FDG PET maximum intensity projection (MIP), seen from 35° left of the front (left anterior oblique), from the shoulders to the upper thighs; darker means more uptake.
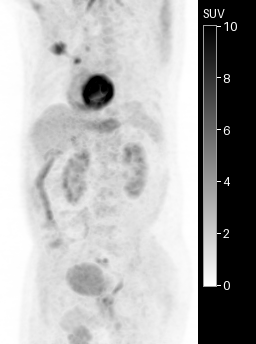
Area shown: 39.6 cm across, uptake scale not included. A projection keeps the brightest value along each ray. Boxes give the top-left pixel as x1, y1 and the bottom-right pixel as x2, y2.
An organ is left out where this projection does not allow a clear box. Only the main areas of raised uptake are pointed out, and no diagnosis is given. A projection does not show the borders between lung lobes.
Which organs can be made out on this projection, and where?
[{"structure": "heart", "location": "x1=61 y1=64 x2=115 y2=113", "uptake": "peak above SUV 10, the top of the scale"}, {"structure": "spleen", "location": "x1=114 y1=99 x2=163 y2=146", "uptake": "projected value about SUV 1.9"}, {"structure": "liver", "location": "x1=29 y1=104 x2=104 y2=169", "uptake": "projected value about SUV 2.3"}, {"structure": "left kidney", "location": "x1=116 y1=135 x2=149 y2=199", "uptake": "peak SUV 5.3 in this picture"}, {"structure": "right kidney", "location": "x1=56 y1=138 x2=96 y2=205", "uptake": "peak SUV 5.0 in this picture"}, {"structure": "urinary bladder", "location": "x1=65 y1=268 x2=115 y2=303", "uptake": "peak SUV 5.1 in this picture"}]
There is a focus of increased uptake in the right lung field, in or next to the right upper lobe (peak SUV 7.8 in this picture), at x1=49 y1=40 x2=67 y2=56. Focal uptake in the chest, right of the midline, at x1=72 y1=55 x2=81 y2=65: peak SUV 7.0 in this picture. A focus of increased uptake lies in the lower neck, left of the midline, at x1=85 y1=0 x2=96 y2=11; peak SUV 5.7 in this picture. There is a focus of increased uptake in the lower neck, near the midline (peak SUV 3.9 in this picture), at x1=97 y1=0 x2=107 y2=8. A focus of increased uptake lies in the right arm or shoulder, at x1=31 y1=2 x2=42 y2=12; peak SUV 3.9 in this picture. There is a focus of increased uptake in the chest, near the midline (peak SUV 3.7 in this picture), at x1=84 y1=45 x2=90 y2=52.
Further areas of uptake project over the abdomen or pelvis at x1=35 y1=164 x2=50 y2=187 and x1=45 y1=209 x2=53 y2=220; brightest of these: peak SUV 5.1 in this picture.